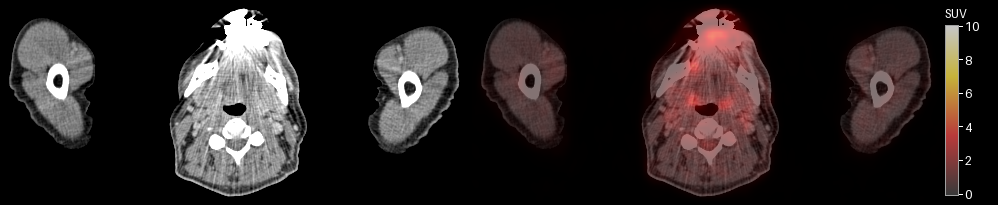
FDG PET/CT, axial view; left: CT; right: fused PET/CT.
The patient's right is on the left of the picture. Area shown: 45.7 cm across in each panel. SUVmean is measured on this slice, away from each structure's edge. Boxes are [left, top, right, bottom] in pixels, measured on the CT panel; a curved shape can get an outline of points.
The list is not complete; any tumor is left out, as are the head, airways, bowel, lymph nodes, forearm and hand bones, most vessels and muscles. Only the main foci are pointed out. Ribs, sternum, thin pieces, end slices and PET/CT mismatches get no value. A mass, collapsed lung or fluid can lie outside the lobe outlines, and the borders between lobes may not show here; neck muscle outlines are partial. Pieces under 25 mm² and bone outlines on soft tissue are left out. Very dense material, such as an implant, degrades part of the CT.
Level of the middle cervical spine.
[{"structure": "left humerus", "location": "[398, 71, 421, 107]", "uptake": "SUVmean about 0.5"}, {"structure": "right humerus", "location": "[47, 63, 68, 99]", "uptake": "SUVmean about 0.4"}, {"structure": "cervical vertebrae (parts of two levels)", "location": "[226, 118, 245, 132] and outline 246,126 249,127 250,135 259,132 262,135 262,142 259,145 249,143 248,149 237,163 227,149 239,152 246,146 250,137 249,134 243,137 and [223, 129, 231, 137] and [209, 135, 223, 148]"}]
There is a focus of increased uptake at the level of the middle of the neck, over 4 cm in front of the spine, near the midline (peak SUV 4.2 in this picture), at [233, 30, 255, 45]. A focus of increased uptake lies at the level of the middle of the neck, over 4 cm in front of the spine, at [217, 60, 226, 71]; peak SUV 3.9 in this picture. Focal uptake at the level of the middle of the neck, right of the midline, in front of the spine, at [216, 96, 226, 104]: peak SUV 3.9 in this picture. Focal uptake at the level of the middle of the neck, left of the midline, in front of the spine, at [249, 101, 257, 107]: peak SUV 3.3 in this picture.